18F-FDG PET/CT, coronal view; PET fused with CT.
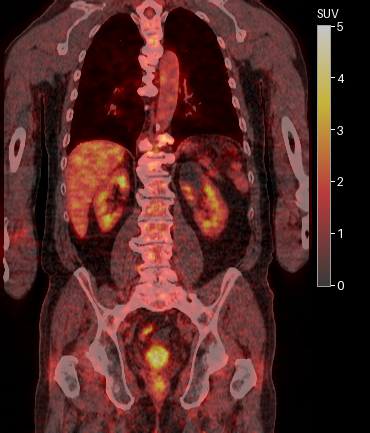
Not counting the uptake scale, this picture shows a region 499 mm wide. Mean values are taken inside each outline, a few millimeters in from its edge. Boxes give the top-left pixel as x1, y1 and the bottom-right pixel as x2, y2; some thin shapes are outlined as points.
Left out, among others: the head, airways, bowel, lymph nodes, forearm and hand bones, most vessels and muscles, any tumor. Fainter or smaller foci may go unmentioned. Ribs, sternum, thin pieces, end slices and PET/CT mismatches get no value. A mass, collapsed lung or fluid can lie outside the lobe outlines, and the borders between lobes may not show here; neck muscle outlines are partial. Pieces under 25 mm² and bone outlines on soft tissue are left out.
The plane lies in the back part of the trunk.
Urinary bladder, x1=146 y1=349 x2=167 y2=363, peak SUV 4.5 in this picture. Left kidney, x1=179 y1=163 x2=228 y2=235, SUVmean about 1.7. Right kidney x1=93 y1=169 x2=128 y2=230: SUVmean about 2.5. Liver x1=65 y1=141 x2=123 y2=237: SUVmean about 2.2. The left lower lobe is at x1=171 y1=71 x2=242 y2=149, SUVmean about 0.5. The right lower lobe is at x1=66 y1=62 x2=143 y2=155, SUVmean about 0.5. Left upper lobe x1=164 y1=9 x2=229 y2=93: SUVmean about 0.4. The right upper lobe is at x1=77 y1=15 x2=142 y2=95, SUVmean about 0.5. Pancreas: x1=209 y1=171 x2=221 y2=179. Spleen, x1=227 y1=171 x2=246 y2=190 and x1=232 y1=163 x2=240 y2=170, SUVmean about 1.3. The stomach is at x1=182 y1=141 x2=194 y2=151. Aorta x1=155 y1=51 x2=178 y2=128: SUVmean about 1.6. Portal and splenic vein: x1=200 y1=159 x2=210 y2=168. Left deep back muscles at x1=155 y1=0 x2=170 y2=5. Right deep back muscles x1=124 y1=0 x2=143 y2=8: SUVmean about 1.0. The left gluteus medius is at x1=226 y1=277 x2=262 y2=357, SUVmean about 0.8. The right gluteus medius is at x1=52 y1=277 x2=83 y2=359, SUVmean about 0.8. Left gluteus minimus, outline 222,306 225,306 223,317 225,333 237,347 239,351 237,355 230,351 218,331 216,322, SUVmean about 1.0. Right gluteus minimus, outline 85,302 88,302 95,313 95,335 90,344 81,353 73,355 72,352 86,335 88,319, SUVmean about 0.8. Left psoas, x1=172 y1=202 x2=199 y2=278, SUVmean about 0.7. The left iliacus is at x1=202 y1=281 x2=219 y2=301, SUVmean about 0.7. Right psoas x1=112 y1=206 x2=137 y2=284: SUVmean about 0.7. The right iliopsoas is at x1=94 y1=283 x2=114 y2=306, SUVmean about 0.7. The left ilium, acetabulum and ischium are at outline 229,268 236,268 240,275 236,277 231,290 226,294 219,307 217,321 215,322 217,335 227,357 223,365 208,375 208,389 206,395 199,401 198,406 183,408 180,397 190,380 192,360 200,336 200,332 192,319 199,304 207,307 216,301 221,290 223,277, SUVmean about 0.7. The right ilium, acetabulum and ischium are at outline 80,266 84,268 89,277 93,295 96,299 108,309 117,306 120,320 116,326 115,338 121,356 121,365 123,366 123,380 130,395 133,397 132,404 128,410 118,408 110,400 106,391 106,377 94,368 89,357 89,347 96,336 97,317 94,307 74,275 75,270, SUVmean about 0.7. The sacrum is at x1=118 y1=285 x2=199 y2=318, SUVmean about 1.5. Left femur x1=230 y1=358 x2=256 y2=398: SUVmean about 0.5. The right femur is at x1=54 y1=356 x2=78 y2=398 and x1=90 y1=358 x2=98 y2=365, SUVmean about 0.5. The left humerus is at x1=282 y1=116 x2=307 y2=201, SUVmean about 0.5. The right humerus is at x1=9 y1=127 x2=24 y2=171, SUVmean about 0.7. Left scapula, outline 207,0 228,0 224,6 234,17 237,27 244,30 243,40 240,42 237,40 235,24 229,15 225,14 219,6, SUVmean about 0.8. Right scapula, outline 74,2 85,2 99,7 104,4 104,6 101,10 96,8 84,20 79,20 72,26 68,32 65,53 58,53 58,43 66,40 69,28 83,14 79,8 71,6, SUVmean about 0.7. Vertebrae (parts of 15 levels) x1=136 y1=0 x2=161 y2=10 and x1=136 y1=9 x2=161 y2=35 and x1=143 y1=34 x2=161 y2=50 and x1=140 y1=49 x2=161 y2=65 and x1=139 y1=60 x2=154 y2=78 and x1=140 y1=77 x2=156 y2=91 and x1=138 y1=90 x2=156 y2=95 and x1=158 y1=133 x2=171 y2=138 and x1=158 y1=139 x2=172 y2=145 and x1=141 y1=141 x2=150 y2=147 and x1=139 y1=152 x2=154 y2=160 and x1=166 y1=154 x2=173 y2=158 and x1=136 y1=157 x2=173 y2=175 and x1=138 y1=176 x2=173 y2=196 and x1=136 y1=193 x2=172 y2=218 and x1=131 y1=221 x2=171 y2=243 and x1=129 y1=240 x2=170 y2=265 and x1=140 y1=268 x2=176 y2=286: SUVmean about 1.8. Right ribs at x1=131 y1=15 x2=137 y2=21 and x1=89 y1=26 x2=99 y2=36 and x1=79 y1=51 x2=84 y2=61 and x1=74 y1=71 x2=79 y2=80 and x1=70 y1=90 x2=76 y2=100 and x1=66 y1=109 x2=72 y2=121 and x1=63 y1=133 x2=68 y2=145 and x1=61 y1=157 x2=65 y2=170 and x1=61 y1=184 x2=64 y2=194 and x1=63 y1=212 x2=67 y2=220. The left ribs are at x1=161 y1=11 x2=167 y2=20 and x1=196 y1=11 x2=208 y2=21 and x1=218 y1=37 x2=224 y2=48 and x1=225 y1=58 x2=229 y2=68 and x1=229 y1=79 x2=234 y2=87 and x1=232 y1=97 x2=238 y2=108 and x1=239 y1=118 x2=245 y2=130 and x1=244 y1=141 x2=249 y2=153 and x1=249 y1=171 x2=252 y2=183 and x1=249 y1=208 x2=252 y2=216.
Increased uptake in or close to the right kidney lies at x1=105 y1=216 x2=108 y2=218 and x1=119 y1=178 x2=123 y2=185; brightest of these: peak SUV 4.4 in this picture.